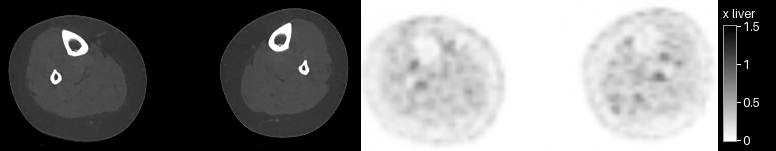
18F-FDG PET/CT, transverse slice (bone window); CT on the left, PET in inverted gray scale on the right.
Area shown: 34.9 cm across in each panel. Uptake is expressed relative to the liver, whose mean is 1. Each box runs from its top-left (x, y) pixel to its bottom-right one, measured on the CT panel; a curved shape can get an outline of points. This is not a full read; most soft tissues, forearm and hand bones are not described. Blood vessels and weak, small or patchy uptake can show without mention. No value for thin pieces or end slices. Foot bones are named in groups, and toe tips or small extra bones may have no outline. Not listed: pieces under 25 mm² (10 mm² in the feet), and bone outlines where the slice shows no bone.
The slice passes through the lower legs.
| Structure | Location | Uptake |
|---|---|---|
| left fibula | (298, 60) to (310, 76) | - |
| right fibula | (49, 69) to (61, 85) | - |
| left tibia | (269, 21) to (293, 53) | mean uptake 0.1 times the liver's |
| right tibia | (62, 29) to (88, 57) | mean uptake 0.2 times the liver's |